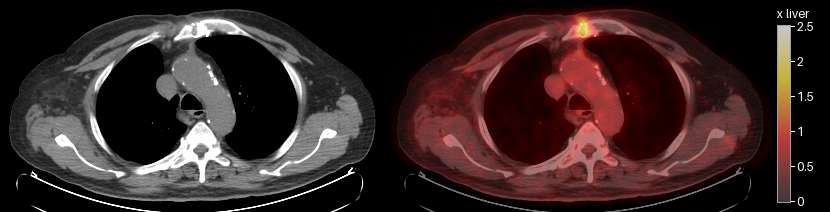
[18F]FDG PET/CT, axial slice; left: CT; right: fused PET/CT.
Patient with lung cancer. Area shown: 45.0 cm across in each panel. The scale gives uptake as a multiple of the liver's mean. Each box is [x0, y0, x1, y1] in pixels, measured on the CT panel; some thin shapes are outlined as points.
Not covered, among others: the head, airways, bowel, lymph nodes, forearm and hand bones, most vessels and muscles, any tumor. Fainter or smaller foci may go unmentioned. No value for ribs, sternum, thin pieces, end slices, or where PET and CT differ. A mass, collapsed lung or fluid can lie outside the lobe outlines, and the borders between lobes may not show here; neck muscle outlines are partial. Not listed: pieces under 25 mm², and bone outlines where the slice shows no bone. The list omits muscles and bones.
Chest.
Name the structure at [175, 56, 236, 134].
Aorta, mean uptake 0.8 times the liver's.
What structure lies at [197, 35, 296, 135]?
Left upper lobe, mean uptake 0.3 times the liver's.
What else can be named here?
Right upper lobe: [97, 44, 184, 158]; mean uptake 0.2 times the liver's
Right lower lobe: [129, 140, 172, 164]
Left lower lobe: [226, 127, 285, 157]; mean uptake 0.3 times the liver's
There is a focus of increased uptake in the chest, near the midline, next to the sternum (peak uptake 1.8 times the liver's mean), at [190, 18, 197, 23].